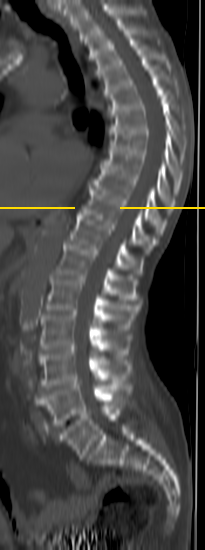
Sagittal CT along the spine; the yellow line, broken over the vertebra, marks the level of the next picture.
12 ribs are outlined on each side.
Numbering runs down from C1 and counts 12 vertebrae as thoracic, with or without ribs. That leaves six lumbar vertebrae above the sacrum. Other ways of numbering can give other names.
Level: T11.
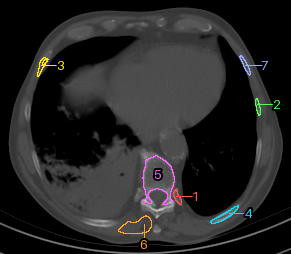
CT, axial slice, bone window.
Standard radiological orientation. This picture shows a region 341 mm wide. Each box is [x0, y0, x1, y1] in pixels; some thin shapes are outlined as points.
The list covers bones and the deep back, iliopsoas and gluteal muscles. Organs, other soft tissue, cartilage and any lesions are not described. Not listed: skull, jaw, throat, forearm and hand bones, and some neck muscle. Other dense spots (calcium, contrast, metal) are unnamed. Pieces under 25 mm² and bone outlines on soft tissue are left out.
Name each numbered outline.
1: left rib
2: left rib
3: right rib
4: left rib
5: T11 vertebra
6: right deep back muscles
7: left rib
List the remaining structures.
Part of T9: [152, 210, 170, 215] and [153, 226, 159, 232]
Part of T10: [141, 201, 154, 212] and [159, 204, 173, 210]
Left deep back muscles: [162, 216, 200, 234]
Right ribs: [25, 103, 29, 120] and [32, 152, 40, 177] and [135, 189, 141, 201] and [82, 218, 117, 226]
Left rib: [256, 140, 261, 163]